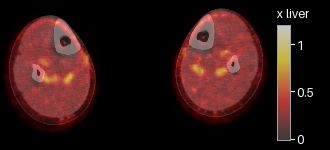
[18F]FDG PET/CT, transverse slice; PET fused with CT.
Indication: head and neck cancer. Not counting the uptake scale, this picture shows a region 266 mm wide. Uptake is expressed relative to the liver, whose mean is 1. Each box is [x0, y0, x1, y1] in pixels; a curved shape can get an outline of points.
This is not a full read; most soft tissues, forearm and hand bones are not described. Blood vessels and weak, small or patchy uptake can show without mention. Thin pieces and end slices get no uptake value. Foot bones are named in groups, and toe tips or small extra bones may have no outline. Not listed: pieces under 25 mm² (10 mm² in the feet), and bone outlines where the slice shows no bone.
Lower legs.
| Structure | Location | Uptake |
|---|---|---|
| left fibula | [227, 55, 239, 73] | - |
| right fibula | [32, 64, 44, 82] | - |
| left tibia | [189, 15, 214, 50] | about 0.1 x liver |
| right tibia | [53, 19, 79, 55] | about 0.1 x liver |